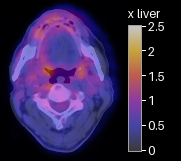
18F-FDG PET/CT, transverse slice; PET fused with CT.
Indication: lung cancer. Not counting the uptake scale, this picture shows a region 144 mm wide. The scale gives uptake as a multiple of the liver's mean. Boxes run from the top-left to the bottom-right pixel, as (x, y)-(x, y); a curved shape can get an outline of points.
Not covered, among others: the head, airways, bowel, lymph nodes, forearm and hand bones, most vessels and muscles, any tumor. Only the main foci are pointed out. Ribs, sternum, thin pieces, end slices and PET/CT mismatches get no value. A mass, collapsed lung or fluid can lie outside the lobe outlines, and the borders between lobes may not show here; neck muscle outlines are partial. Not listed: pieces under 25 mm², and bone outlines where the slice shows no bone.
Level of the upper cervical spine.
Structures:
Cervical vertebra: outline (55, 84) (66, 89) (68, 98) (72, 101) (78, 98) (78, 92) (83, 94) (79, 101) (81, 108) (68, 115) (61, 122) (61, 128) (56, 127) (52, 118) (39, 108) (34, 99) (38, 94) (38, 99) (46, 101) (52, 110) (58, 113) (65, 111) (71, 103) (67, 98) (54, 101) (49, 97)
Focal uptake at the level of the upper neck, right of the midline, in front of the spine, at (43, 66)-(52, 74): up to 1.8 x liver.